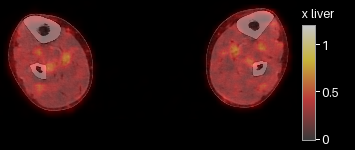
[18F]FDG PET/CT, axial view; fused image.
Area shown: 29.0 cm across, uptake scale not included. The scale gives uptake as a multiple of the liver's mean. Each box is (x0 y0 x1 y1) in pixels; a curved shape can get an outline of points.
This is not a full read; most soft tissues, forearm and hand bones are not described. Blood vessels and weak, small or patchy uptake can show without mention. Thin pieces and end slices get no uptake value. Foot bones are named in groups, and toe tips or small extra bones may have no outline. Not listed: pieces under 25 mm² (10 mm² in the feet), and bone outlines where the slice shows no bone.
Lower legs.
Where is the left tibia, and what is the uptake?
At (237 9 273 38); mean uptake 0.1 times the liver's.
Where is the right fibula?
At (31 63 45 79).
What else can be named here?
Right tibia: (23 14 61 42); mean uptake 0.1 times the liver's
Left fibula: (252 60 266 76)